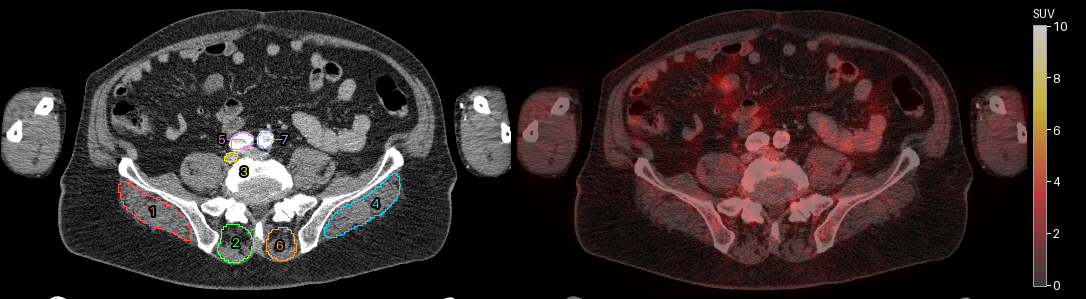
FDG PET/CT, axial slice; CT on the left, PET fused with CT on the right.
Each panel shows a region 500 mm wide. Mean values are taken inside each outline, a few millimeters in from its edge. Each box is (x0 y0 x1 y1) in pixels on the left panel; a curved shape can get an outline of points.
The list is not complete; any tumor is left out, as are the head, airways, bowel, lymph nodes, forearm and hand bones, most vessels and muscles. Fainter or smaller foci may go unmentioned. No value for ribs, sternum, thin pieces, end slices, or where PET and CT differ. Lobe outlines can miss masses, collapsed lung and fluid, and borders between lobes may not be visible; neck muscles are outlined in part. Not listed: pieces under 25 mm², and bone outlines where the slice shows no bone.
The slice passes through the pelvis.
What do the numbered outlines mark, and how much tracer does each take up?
1: right gluteus medius, SUVmean 0.8
2: right deep back muscles, SUVmean 0.9
3: right common iliac vein
4: left gluteus medius, SUVmean 0.8
5: right common iliac artery, SUVmean 1.8
6: left deep back muscles, SUVmean 0.8
7: left common iliac artery
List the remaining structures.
Left common iliac vein: (243 147 265 158)
Left psoas: (289 149 331 186); SUVmean 1.5
Left iliacus: outline 377,161 379,165 376,171 364,183 336,194 321,194 338,179 364,172; SUVmean 1.1
Right iliopsoas: (146 153 222 198); SUVmean 1.3
Left ilium: outline 392,147 402,158 402,165 364,194 337,206 323,222 316,245 308,251 301,251 298,232 323,199 345,195 365,186; SUVmean 1.5
Right ilium: outline 123,158 130,158 137,174 151,186 196,204 205,223 217,233 210,252 198,246 194,229 177,206 121,175; SUVmean 1.6
Sacrum: (275 195 316 215) and (201 198 245 215); SUVmean 1.6
Vertebra: (226 158 291 191) and (229 213 247 223) and (272 213 288 221)